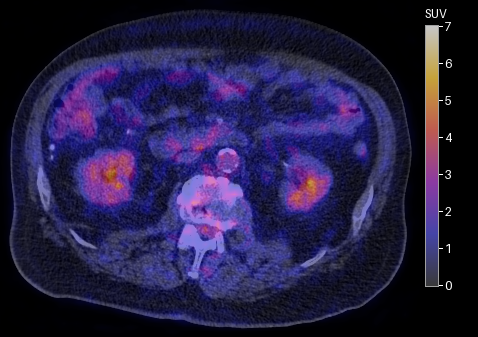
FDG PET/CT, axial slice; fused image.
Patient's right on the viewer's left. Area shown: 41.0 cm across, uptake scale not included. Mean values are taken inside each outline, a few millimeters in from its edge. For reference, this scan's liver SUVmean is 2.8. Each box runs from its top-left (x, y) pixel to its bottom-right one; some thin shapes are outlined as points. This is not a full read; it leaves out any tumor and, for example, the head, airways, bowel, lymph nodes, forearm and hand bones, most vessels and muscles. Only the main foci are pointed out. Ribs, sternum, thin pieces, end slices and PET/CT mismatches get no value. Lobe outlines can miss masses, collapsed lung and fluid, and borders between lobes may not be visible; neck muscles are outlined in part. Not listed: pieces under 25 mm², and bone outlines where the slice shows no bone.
The slice passes through the abdomen.
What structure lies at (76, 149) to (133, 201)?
Right kidney, mean SUV 2.8, similar to the liver.
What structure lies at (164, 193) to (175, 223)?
Right psoas muscle.
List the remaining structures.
Left ribs: (353, 184) to (372, 229) and (302, 250) to (324, 265)
IVC: (178, 152) to (198, 161)
Left psoas muscle: (238, 209) to (252, 237)
Aorta: (216, 149) to (238, 171); mean SUV 2.4, similar to the liver
Right ribs: (38, 166) to (49, 206) and (70, 229) to (95, 248)
Left kidney: (278, 153) to (332, 209); mean SUV 2.8, similar to the liver
Pancreas: (178, 129) to (201, 143)
Left paraspinal muscles: (204, 253) to (275, 297); mean SUV 1.0
Right paraspinal muscles: (110, 241) to (189, 286); mean SUV 0.8
Vertebrae (parts of two levels): (178, 175) to (241, 214) and (208, 221) to (230, 229) and (178, 224) to (195, 248) and (216, 232) to (223, 252) and (187, 233) to (215, 277); mean SUV 2.1
Increased uptake in or close to the left kidney lies at (306, 178) to (315, 193); SUV up to 5.4 here. On PET there is increased uptake at (106, 167) to (115, 181), in or next to the right kidney (SUV up to 5.1 here).